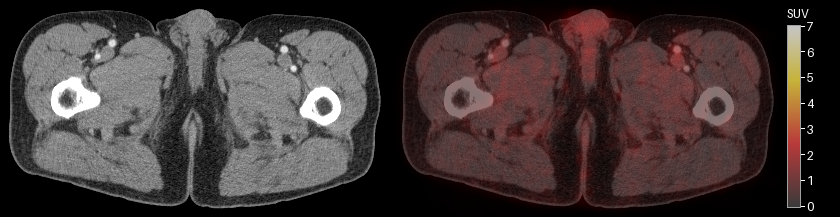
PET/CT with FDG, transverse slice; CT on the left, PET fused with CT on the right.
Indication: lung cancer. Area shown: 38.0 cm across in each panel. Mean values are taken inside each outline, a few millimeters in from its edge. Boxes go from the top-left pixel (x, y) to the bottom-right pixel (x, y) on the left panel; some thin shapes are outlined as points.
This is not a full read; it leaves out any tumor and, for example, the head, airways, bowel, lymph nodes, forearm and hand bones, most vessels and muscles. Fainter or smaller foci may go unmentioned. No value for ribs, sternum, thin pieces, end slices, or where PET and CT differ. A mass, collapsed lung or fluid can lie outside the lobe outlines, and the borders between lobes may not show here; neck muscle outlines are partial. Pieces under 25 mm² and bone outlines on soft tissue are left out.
Upper thighs.
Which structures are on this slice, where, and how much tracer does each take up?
[{"structure": "left gluteus maximus", "location": "(223, 139) to (347, 193)", "uptake": "SUVmean 0.5"}, {"structure": "right gluteus maximus", "location": "(37, 133) to (157, 187)", "uptake": "SUVmean 0.5"}, {"structure": "left femur", "location": "(300, 86) to (340, 125)", "uptake": "SUVmean 0.4"}, {"structure": "right femur", "location": "(51, 77) to (99, 117)", "uptake": "SUVmean 0.5"}]